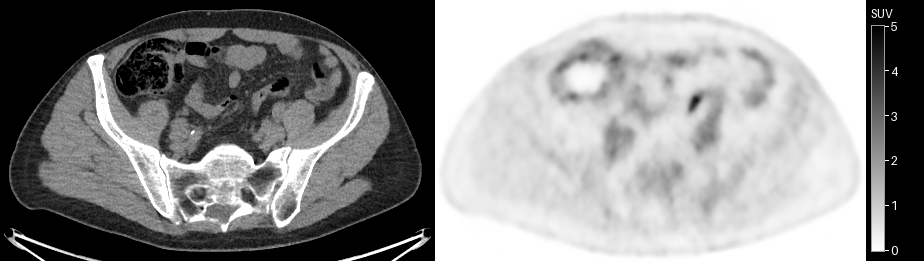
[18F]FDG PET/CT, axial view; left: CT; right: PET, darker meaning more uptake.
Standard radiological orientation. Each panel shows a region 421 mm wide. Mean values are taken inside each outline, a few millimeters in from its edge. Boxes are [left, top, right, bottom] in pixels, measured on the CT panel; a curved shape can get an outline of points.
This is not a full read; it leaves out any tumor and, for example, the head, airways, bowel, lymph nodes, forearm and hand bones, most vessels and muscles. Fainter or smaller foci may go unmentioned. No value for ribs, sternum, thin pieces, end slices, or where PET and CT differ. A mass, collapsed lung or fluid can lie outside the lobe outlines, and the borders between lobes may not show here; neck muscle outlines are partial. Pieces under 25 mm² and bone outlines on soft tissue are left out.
Pelvis.
On this slice:
Left iliac artery: [273, 103, 284, 119]
Right iliac artery: [172, 118, 186, 128]
Left iliac vein: [265, 124, 283, 142]; SUVmean about 2.4
Right iliac vein: [170, 127, 188, 142]
Left deep back muscles: [236, 217, 262, 228]
Right deep back muscles: [189, 221, 215, 230]
Left gluteus maximus: outline 357,180 364,181 367,188 354,200 310,223 299,222 308,207; SUVmean about 0.7
Right gluteus maximus: outline 47,161 77,168 129,193 150,207 174,232 153,229 97,203 56,189 41,172 41,164; SUVmean about 0.7
Left gluteus medius: outline 375,98 382,102 386,115 382,140 356,171 319,197 309,198 306,190 316,168 332,149 362,126; SUVmean about 0.7
Right gluteus medius: outline 72,84 78,88 81,123 104,149 134,173 136,186 120,183 96,169 62,160 49,148 46,140 48,126 65,91; SUVmean about 0.7
Right gluteus minimus: outline 85,74 90,80 95,115 121,150 121,155 93,132 82,115 79,91; SUVmean about 0.7
Left iliopsoas: [281, 87, 354, 146]; SUVmean about 0.6
Right iliopsoas: [107, 85, 168, 143]; SUVmean about 0.5
Left ilium: outline 362,72 369,74 373,83 359,120 318,157 301,194 298,211 286,224 278,226 271,204 288,174 290,155 294,150 307,150 322,144 342,128 353,110 358,77; SUVmean about 1.1
Right ilium: outline 94,55 103,58 101,76 113,120 131,138 158,152 172,208 170,218 153,206 129,156 99,120 93,74 87,62; SUVmean about 0.9
Sacrum: [161, 144, 288, 230]; SUVmean about 1.1
There is also increased uptake at [258, 98, 263, 104] (peak SUV 4.6 in this picture), outside the named organs.